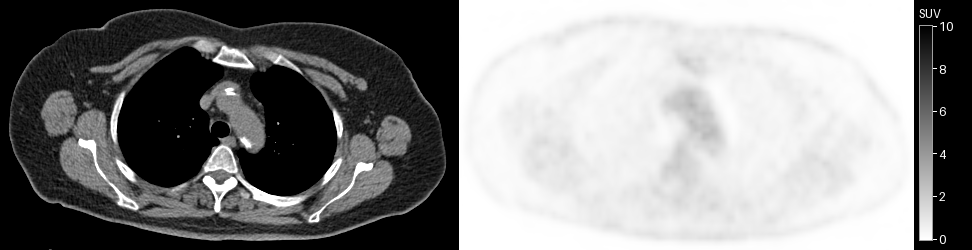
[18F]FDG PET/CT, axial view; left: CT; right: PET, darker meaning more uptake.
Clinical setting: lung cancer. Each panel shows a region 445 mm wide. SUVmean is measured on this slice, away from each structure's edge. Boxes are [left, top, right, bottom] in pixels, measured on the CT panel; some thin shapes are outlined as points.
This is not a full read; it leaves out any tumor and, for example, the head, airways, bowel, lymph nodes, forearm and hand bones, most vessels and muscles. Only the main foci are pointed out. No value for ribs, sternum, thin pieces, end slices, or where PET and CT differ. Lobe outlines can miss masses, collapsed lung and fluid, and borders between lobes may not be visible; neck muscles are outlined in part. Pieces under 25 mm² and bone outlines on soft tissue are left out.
Chest.
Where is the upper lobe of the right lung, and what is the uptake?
At [117, 49, 221, 185]; mean SUV 0.5.
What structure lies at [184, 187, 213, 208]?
Right paraspinal muscles, mean SUV 1.1.
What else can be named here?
Right ribs: [111, 93, 123, 141] and [117, 161, 135, 180]
Aorta: [231, 106, 263, 148]; mean SUV 2.2
Sternum: [215, 48, 251, 67]
Left ribs: [274, 56, 301, 74] and [333, 110, 341, 137] and [322, 159, 340, 185] and outline 236,174 250,186 269,195 303,198 290,205 274,205 256,198
Left scapula: outline 360,162 371,163 372,166 368,170 359,172 351,187 330,202 321,211 318,220 311,221 310,217 313,214 348,187 355,168
Upper lobe of the left lung: [239, 67, 335, 194]; mean SUV 0.4
Vertebrae (parts of two levels): [207, 146, 236, 172] and [205, 176, 213, 182] and outline 204,178 219,186 236,181 236,185 221,196 218,211 214,209 216,205 214,193 209,186 205,185 and [225, 178, 235, 182]; mean SUV 1.7
Left paraspinal muscles: [224, 192, 253, 212]; mean SUV 1.1
Right scapula: outline 80,139 94,141 99,168 111,183 135,202 135,208 118,202 116,192 97,170 92,153 79,144